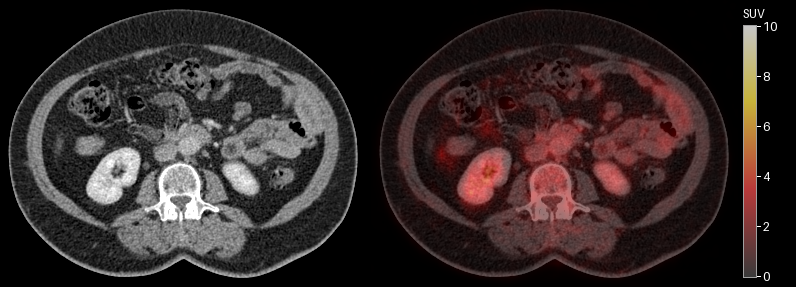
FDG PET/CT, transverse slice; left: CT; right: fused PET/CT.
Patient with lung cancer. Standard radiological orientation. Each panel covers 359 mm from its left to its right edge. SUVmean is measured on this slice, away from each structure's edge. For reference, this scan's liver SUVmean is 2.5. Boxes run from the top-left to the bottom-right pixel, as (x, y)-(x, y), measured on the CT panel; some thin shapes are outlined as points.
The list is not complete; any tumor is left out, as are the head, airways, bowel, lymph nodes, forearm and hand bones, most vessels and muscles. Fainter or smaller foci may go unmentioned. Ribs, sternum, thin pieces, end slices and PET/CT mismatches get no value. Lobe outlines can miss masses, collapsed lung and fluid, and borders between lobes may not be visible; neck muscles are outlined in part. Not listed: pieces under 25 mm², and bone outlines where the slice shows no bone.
Abdominal level.
Left kidney (222, 162)-(258, 194): SUVmean 2.6, similar to the liver. Right kidney (87, 147)-(140, 203): SUVmean 2.8, similar to the liver. Aorta (178, 138)-(201, 154): SUVmean 2.3, similar to the liver. Inferior vena cava (155, 144)-(177, 160): SUVmean 1.9, below the liver. The left deep back muscles are at (187, 213)-(241, 254), SUVmean 0.9. Right deep back muscles (121, 216)-(177, 252): SUVmean 0.8. Left psoas, (204, 170)-(226, 201), SUVmean 0.7. Right psoas (138, 173)-(155, 203): SUVmean 1.0. Vertebrae (parts of two levels) (145, 164)-(218, 220) and (168, 209)-(176, 219) and (185, 209)-(193, 217): SUVmean 2.5.
Increased uptake in or close to the right kidney lies at (111, 167)-(123, 183); peak SUV 4.5 in this picture.